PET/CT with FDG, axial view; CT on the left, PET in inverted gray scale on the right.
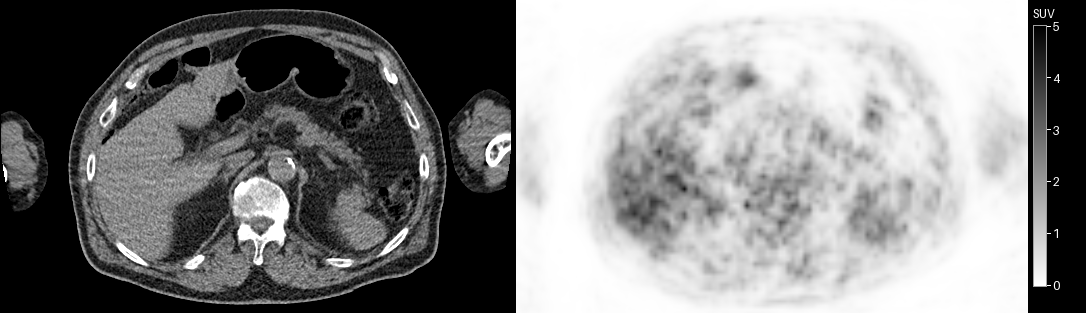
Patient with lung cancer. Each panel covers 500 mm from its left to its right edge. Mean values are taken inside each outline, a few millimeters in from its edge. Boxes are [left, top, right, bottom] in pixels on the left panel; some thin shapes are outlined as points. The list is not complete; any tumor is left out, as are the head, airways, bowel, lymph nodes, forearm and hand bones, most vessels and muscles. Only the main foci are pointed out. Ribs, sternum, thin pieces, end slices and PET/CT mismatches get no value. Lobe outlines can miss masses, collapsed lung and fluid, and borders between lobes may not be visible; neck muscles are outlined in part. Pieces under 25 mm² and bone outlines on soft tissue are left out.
Abdominal level.
On this slice:
- Right adrenal: [218, 170, 236, 183]
- Liver: [95, 59, 233, 260]; mean SUV 2.1
- Pancreas: outline 272,104 305,111 321,130 344,140 360,156 359,166 316,144 303,146 298,143 301,131 291,121 264,118 264,108 and [352, 185, 370, 206]; mean SUV 1.3
- Spleen: [332, 190, 385, 249]; mean SUV 2.1
- Stomach with its contents: [221, 34, 353, 101]; mean SUV 0.2
- Aorta: [268, 154, 294, 181]; mean SUV 1.7
- IVC: [226, 150, 253, 169]; mean SUV 1.2
- Portal or splenic vein: [208, 131, 248, 153] and [317, 150, 333, 167]; mean SUV 1.2
- Left paraspinal muscles: [266, 244, 328, 284]; mean SUV 1.1
- Right paraspinal muscles: [184, 244, 250, 286]; mean SUV 0.9
- Left humerus: [486, 133, 510, 166]; mean SUV 0.8
- Vertebrae (parts of two levels): [235, 177, 288, 246] and [238, 222, 250, 233] and outline 248,231 258,236 266,233 279,234 279,240 269,240 263,245 260,253 262,263 257,264 254,261 255,242 251,238 245,240 238,238 238,234; mean SUV 2.1
- Right ribs: [100, 102, 116, 124] and [87, 153, 94, 178] and [117, 242, 145, 264] and [184, 256, 202, 267]
- Left ribs: [405, 100, 417, 127] and [420, 153, 427, 176] and [381, 228, 407, 253] and [328, 259, 353, 266]